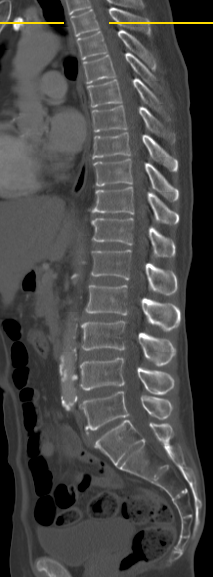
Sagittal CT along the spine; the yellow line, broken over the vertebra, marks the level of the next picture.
The slice is at T4.
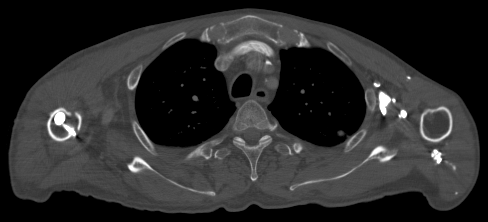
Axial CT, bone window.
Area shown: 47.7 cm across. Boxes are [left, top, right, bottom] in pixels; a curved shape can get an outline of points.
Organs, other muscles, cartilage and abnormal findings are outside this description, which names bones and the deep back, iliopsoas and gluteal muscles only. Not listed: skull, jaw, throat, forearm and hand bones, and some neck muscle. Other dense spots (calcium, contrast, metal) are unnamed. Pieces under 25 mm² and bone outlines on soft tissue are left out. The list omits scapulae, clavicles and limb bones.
T4 at [233, 101, 271, 131] and outline 270,138 271,141 258,156 255,165 257,178 252,180 249,159 233,141 254,147. Part of T5 at [275, 142, 291, 155] and [215, 149, 231, 158] and [235, 136, 244, 143] and [259, 135, 269, 141]. Left rib 1: [296, 32, 306, 46]. Left rib 2: [327, 42, 351, 63]. The left rib 3 is at [366, 90, 374, 109]. Left rib 4 at [346, 129, 366, 151]. The left rib 5 is at [291, 142, 303, 152] and [271, 121, 276, 131]. Right rib 2 at [164, 32, 186, 48]. Right rib 3 at [127, 64, 141, 89]. Right rib 4: [132, 121, 154, 154]. Right rib 5: outline 218,139 220,140 219,142 212,147 211,157 205,158 202,155 196,155 184,160 199,145. Sternum at [220, 15, 283, 44]. The left paraspinal muscles are at [259, 152, 295, 180]. Right paraspinal muscles at [213, 153, 248, 184].